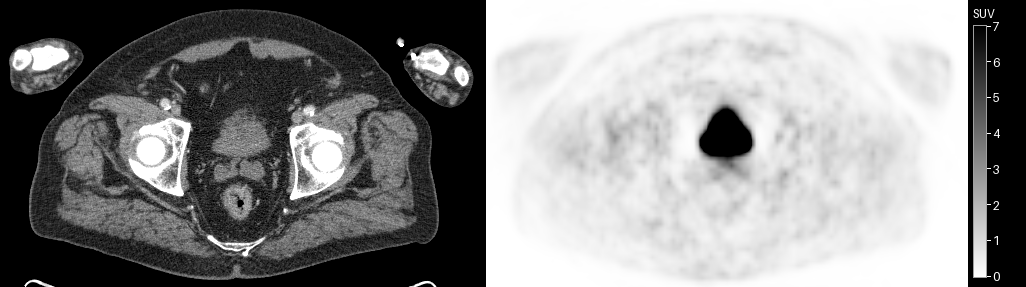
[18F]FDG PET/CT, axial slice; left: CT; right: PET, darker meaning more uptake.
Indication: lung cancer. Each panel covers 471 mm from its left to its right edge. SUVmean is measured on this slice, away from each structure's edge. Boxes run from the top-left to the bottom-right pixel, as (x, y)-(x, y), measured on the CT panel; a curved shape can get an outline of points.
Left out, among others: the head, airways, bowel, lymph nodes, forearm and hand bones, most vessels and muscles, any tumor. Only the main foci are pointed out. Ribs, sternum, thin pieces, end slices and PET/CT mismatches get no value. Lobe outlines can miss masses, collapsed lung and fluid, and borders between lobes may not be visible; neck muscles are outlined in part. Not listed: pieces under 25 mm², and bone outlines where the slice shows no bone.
Pelvis.
[{"structure": "bladder", "location": "(212, 106)-(269, 155)", "uptake": "peak above the display maximum of SUV 7"}, {"structure": "left external iliac or femoral artery", "location": "(303, 105)-(314, 115)"}, {"structure": "right external iliac or femoral artery", "location": "(160, 99)-(170, 109)"}, {"structure": "left external iliac or femoral vein", "location": "(291, 110)-(304, 122)"}, {"structure": "right external iliac or femoral vein", "location": "(171, 105)-(180, 115)"}, {"structure": "left gluteus maximus", "location": "(263, 196)-(407, 256)", "uptake": "mean SUV 0.8"}, {"structure": "right gluteus maximus", "location": "(63, 196)-(207, 255)", "uptake": "mean SUV 0.7"}, {"structure": "left gluteus medius", "location": "(355, 137)-(407, 198)", "uptake": "mean SUV 1.0"}, {"structure": "right gluteus medius", "location": "(64, 140)-(116, 193)", "uptake": "mean SUV 1.0"}, {"structure": "left gluteus minimus", "location": "outline (366, 126) (373, 128) (376, 134) (373, 152) (354, 181) (343, 185) (343, 179) (362, 147)", "uptake": "mean SUV 0.9"}, {"structure": "right gluteus minimus", "location": "outline (101, 130) (107, 133) (114, 152) (136, 176) (136, 184) (112, 169) (98, 141)", "uptake": "mean SUV 1.1"}, {"structure": "left iliopsoas muscle", "location": "(314, 97)-(368, 127)", "uptake": "mean SUV 0.8"}, {"structure": "right iliopsoas muscle", "location": "(112, 97)-(162, 122)", "uptake": "mean SUV 0.9"}, {"structure": "left iliac bone and acetabulum", "location": "(289, 122)-(344, 199)", "uptake": "mean SUV 1.0"}, {"structure": "right iliac bone and acetabulum", "location": "(134, 117)-(190, 195)", "uptake": "mean SUV 1.1"}, {"structure": "sacrum", "location": "outline (208, 236) (223, 243) (250, 243) (258, 239) (262, 239) (262, 241) (251, 247) (247, 251) (247, 255) (243, 255) (242, 250) (223, 249) (211, 241)"}, {"structure": "left femur", "location": "(310, 141)-(343, 171)"}, {"structure": "right femur", "location": "(135, 136)-(167, 165)"}]